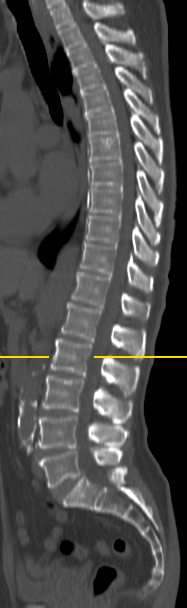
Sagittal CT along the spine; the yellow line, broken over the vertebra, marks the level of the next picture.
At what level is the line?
The line crosses the L2 vertebral body.
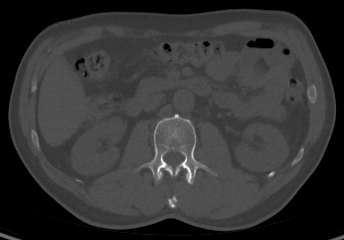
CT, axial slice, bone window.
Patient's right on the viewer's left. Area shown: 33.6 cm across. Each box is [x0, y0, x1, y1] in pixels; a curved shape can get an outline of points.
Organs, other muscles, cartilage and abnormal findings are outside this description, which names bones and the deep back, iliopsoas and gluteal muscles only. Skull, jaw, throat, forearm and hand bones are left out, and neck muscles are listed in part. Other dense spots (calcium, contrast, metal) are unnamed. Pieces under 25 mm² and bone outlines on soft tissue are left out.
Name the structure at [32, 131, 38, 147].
Right 11th rib.
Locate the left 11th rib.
At [292, 148, 303, 164].
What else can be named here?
Right psoas: [123, 123, 149, 164]
Right deep back muscles: [91, 174, 168, 212]
Left 10th rib: [308, 89, 316, 102]
Part of L1: [169, 197, 175, 206]
Left psoas: [198, 123, 229, 166]
Left deep back muscles: [180, 175, 253, 214]
L2 vertebra: outline 175,115 187,119 193,126 196,137 192,155 215,175 197,168 190,183 185,168 180,167 175,175 161,168 155,181 148,167 137,169 155,157 153,135 157,123